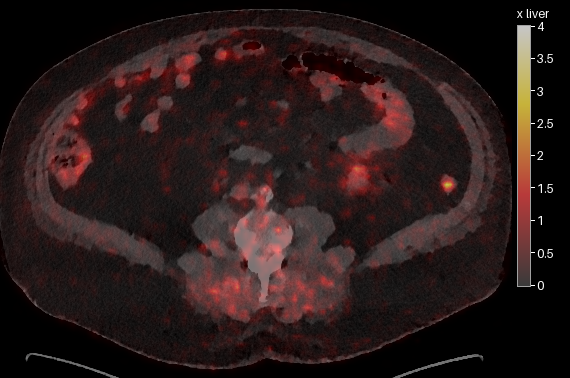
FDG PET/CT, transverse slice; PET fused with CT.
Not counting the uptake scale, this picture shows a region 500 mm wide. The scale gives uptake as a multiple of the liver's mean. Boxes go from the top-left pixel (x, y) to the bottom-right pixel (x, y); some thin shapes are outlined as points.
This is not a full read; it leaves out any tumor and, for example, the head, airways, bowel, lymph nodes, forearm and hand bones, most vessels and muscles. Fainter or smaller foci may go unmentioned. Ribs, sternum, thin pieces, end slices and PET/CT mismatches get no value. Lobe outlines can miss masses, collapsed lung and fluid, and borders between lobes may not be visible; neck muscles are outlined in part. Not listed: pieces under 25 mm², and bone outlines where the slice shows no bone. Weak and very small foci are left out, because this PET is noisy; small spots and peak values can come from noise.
The slice passes through the abdomen.
The left kidney is at (350, 170) to (364, 186). The aorta is at (258, 186) to (271, 198). IVC (230, 184) to (251, 198): about 0.6 x liver. The left paraspinal muscles are at (271, 268) to (342, 319), about 0.6 x liver. The right paraspinal muscles are at (189, 270) to (259, 316), about 0.7 x liver. Left psoas muscle (291, 207) to (330, 255): about 0.1 x liver. Right psoas muscle (198, 207) to (234, 255): about 0.2 x liver. The vertebra is at (235, 210) to (294, 254) and outline (253, 259) (257, 259) (262, 265) (275, 259) (280, 261) (281, 272) (275, 269) (269, 275) (266, 300) (263, 303) (259, 300) (261, 279) (257, 272) (249, 269) (249, 262), about 0.5 x liver.
There is also increased uptake at (444, 182) to (451, 187) (up to 3.1 x liver), outside the named organs.